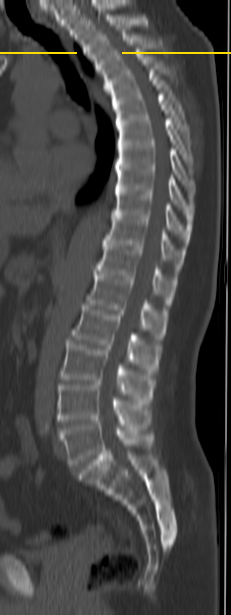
Sagittal CT along the spine; the yellow line, broken over the vertebra, marks the level of the next picture.
The line crosses the T3 vertebral body.
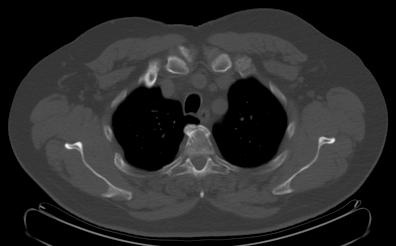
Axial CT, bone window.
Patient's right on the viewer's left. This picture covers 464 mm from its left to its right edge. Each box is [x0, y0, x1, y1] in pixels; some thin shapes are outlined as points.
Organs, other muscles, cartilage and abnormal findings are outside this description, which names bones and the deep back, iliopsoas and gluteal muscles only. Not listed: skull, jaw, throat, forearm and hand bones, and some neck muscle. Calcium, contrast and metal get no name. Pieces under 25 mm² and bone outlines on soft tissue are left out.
| Structure | Location |
|---|---|
| T3 | [185, 129, 212, 154] |
| part of T4 | [168, 158, 228, 177] |
| left rib 1 | [238, 59, 252, 77] |
| left rib 2 | [270, 83, 285, 103] |
| left rib 3 | [287, 122, 294, 137] |
| left rib 4 | [265, 151, 286, 172] and [213, 153, 238, 171] |
| right rib 1 | [139, 72, 155, 87] |
| right rib 2 | [111, 90, 126, 107] |
| right rib 3 | [104, 126, 112, 141] |
| right rib 4 | [114, 154, 132, 174] and [160, 149, 185, 173] |
| sternum | [178, 47, 191, 62] |
| left clavicle | [211, 54, 232, 72] |
| right clavicle | [163, 54, 188, 73] |
| left scapula | outline 320,136 333,137 334,141 323,144 315,160 293,178 291,182 293,190 274,193 273,187 286,180 314,157 |
| right scapula | outline 77,141 83,145 86,162 115,186 131,191 130,198 121,194 102,196 106,189 105,182 84,163 76,149 65,147 65,143 |
| left paraspinal muscles | [205, 174, 233, 196] |
| right paraspinal muscles | [165, 174, 196, 199] |